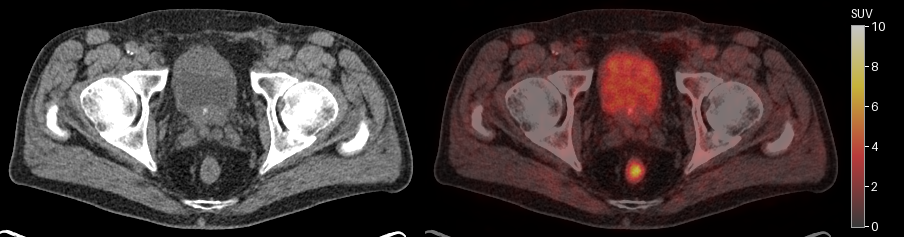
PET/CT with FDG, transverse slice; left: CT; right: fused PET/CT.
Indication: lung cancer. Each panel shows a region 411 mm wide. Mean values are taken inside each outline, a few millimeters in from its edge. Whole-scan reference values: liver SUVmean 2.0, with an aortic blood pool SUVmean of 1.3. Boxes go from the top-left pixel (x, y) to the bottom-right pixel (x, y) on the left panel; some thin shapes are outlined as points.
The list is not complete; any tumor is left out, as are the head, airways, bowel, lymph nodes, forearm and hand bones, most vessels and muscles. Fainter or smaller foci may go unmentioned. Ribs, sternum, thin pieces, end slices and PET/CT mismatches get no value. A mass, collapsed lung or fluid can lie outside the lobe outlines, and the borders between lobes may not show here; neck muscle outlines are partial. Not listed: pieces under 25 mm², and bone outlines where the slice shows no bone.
Pelvic level.
| Structure | Location | Uptake |
|---|---|---|
| urinary bladder | (172, 48) to (236, 123) | peak SUV 4.6 in this picture |
| left external iliac or femoral artery | (280, 45) to (292, 58) | - |
| right external iliac or femoral artery | (125, 42) to (136, 54) | - |
| left external iliac or femoral vein | (266, 50) to (279, 67) | - |
| right external iliac or femoral vein | (136, 48) to (148, 63) | - |
| left gluteus maximus | outline (385, 142) (390, 142) (396, 153) (396, 169) (387, 177) (331, 181) (283, 195) (261, 208) (245, 209) (242, 206) (245, 199) (271, 176) (320, 159) (356, 158) | SUVmean 0.8 |
| right gluteus maximus | outline (35, 135) (138, 173) (176, 201) (178, 209) (162, 211) (101, 186) (35, 171) (28, 160) (29, 139) | SUVmean 0.8 |
| right gluteus medius | (37, 73) to (53, 127) | SUVmean 0.9 |
| left gluteus minimus | (348, 85) to (356, 111) | - |
| left iliopsoas | (286, 45) to (324, 74) | SUVmean 1.1 |
| right iliopsoas | (95, 44) to (127, 67) | SUVmean 0.9 |
| left acetabulum, superior pubic ramus and ischium | outline (251, 72) (285, 73) (296, 79) (295, 86) (276, 99) (276, 118) (283, 127) (284, 121) (289, 127) (315, 138) (308, 146) (264, 172) (260, 169) (268, 157) (271, 130) (266, 101) (251, 86) | SUVmean 1.1 |
| right acetabulum, superior pubic ramus and ischium | outline (165, 68) (168, 72) (164, 87) (148, 105) (145, 140) (153, 161) (153, 166) (148, 168) (121, 147) (109, 143) (102, 132) (106, 128) (121, 127) (132, 119) (131, 123) (135, 124) (142, 111) (140, 96) (135, 95) (136, 101) (120, 79) (122, 81) (123, 76) (136, 70) | SUVmean 1.0 |
| sacrum | (186, 199) to (233, 209) | - |
| left femur | (281, 80) to (339, 137) and (341, 120) to (369, 153) | SUVmean 0.4 |
| right femur | (80, 77) to (136, 134) and (46, 104) to (65, 137) | SUVmean 0.4 |
On PET there is increased uptake at (182, 83) to (197, 107), (183, 61) to (192, 81) and (197, 78) to (229, 98), in or next to the urinary bladder (highest among them: peak SUV 4.6 in this picture).
Further areas of uptake in the abdomen or pelvis: (204, 164) to (217, 177); peak SUV 7.9 in this picture.